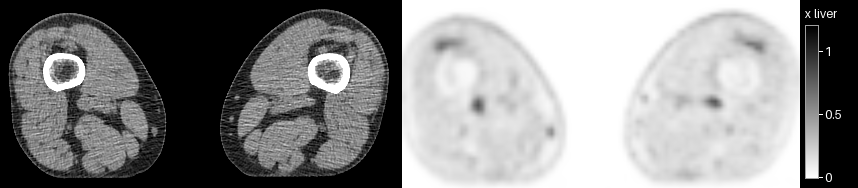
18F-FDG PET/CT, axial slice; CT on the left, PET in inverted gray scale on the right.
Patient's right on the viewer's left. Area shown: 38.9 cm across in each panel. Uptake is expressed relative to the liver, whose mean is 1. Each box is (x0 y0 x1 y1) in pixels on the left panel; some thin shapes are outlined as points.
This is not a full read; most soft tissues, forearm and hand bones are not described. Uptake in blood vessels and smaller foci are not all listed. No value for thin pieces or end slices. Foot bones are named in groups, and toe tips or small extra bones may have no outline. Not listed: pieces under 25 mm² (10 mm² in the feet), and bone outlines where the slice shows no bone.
Thigh level.
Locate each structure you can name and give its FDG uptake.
| Structure | Location | Uptake |
|---|---|---|
| left femur | (307 53 349 93) | mean uptake 0.1 times the liver's |
| right femur | (43 53 85 91) | mean uptake 0.1 times the liver's |